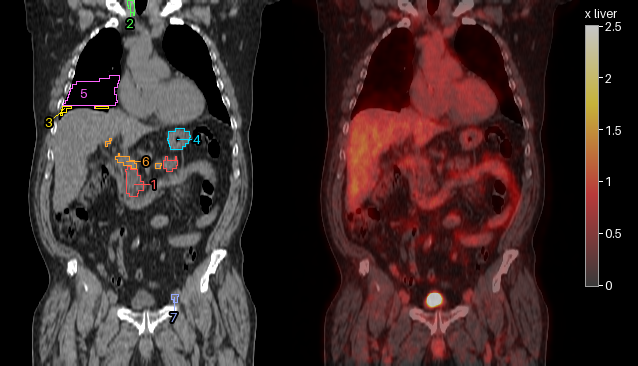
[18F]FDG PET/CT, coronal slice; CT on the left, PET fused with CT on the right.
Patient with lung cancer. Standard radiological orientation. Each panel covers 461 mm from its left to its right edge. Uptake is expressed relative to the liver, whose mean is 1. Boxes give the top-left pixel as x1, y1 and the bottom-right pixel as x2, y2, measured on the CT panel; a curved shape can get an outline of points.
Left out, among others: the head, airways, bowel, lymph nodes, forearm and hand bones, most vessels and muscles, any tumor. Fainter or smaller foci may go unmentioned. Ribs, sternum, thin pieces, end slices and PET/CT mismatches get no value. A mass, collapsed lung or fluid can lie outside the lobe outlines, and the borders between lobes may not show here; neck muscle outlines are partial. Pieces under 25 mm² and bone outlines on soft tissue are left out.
The plane lies in the middle of the trunk.
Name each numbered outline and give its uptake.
1: pancreas, mean uptake 0.5 times the liver's
2: right thyroid lobe
3: right lower lobe
4: stomach, mean uptake 0.6 times the liver's
5: right middle lobe, mean uptake 0.3 times the liver's
6: portal and splenic vein
7: left external iliac or femoral vein
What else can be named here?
Urinary bladder: x1=132 y1=291 x2=155 y2=309; peak above 2.5 times the liver's mean, the top of the scale
Liver: x1=52 y1=109 x2=154 y2=212; here 0.9 times the whole liver's mean
Left upper lobe: x1=164 y1=25 x2=229 y2=121; mean uptake 0.2 times the liver's
Right upper lobe: x1=73 y1=28 x2=120 y2=83; mean uptake 0.2 times the liver's
Left thyroid lobe: x1=145 y1=0 x2=155 y2=15
Myocardium: outline 168,78 188,78 189,81 196,84 196,87 199,88 204,97 205,105 202,115 199,115 194,121 185,121 184,124 165,124 164,121 158,121 152,103 155,103 161,109 162,115 168,116 169,119 184,119 185,116 192,116 193,113 197,112 199,105 198,97 190,87 186,87 185,83 179,83 178,87 170,87 169,90 166,87 162,87 163,81 167,81; mean uptake 0.6 times the liver's
Right atrium: x1=118 y1=75 x2=151 y2=118; mean uptake 0.6 times the liver's
Left ventricle: x1=151 y1=84 x2=198 y2=118; mean uptake 0.6 times the liver's
Aorta: x1=127 y1=34 x2=156 y2=90; mean uptake 0.7 times the liver's
Left external iliac or femoral artery: x1=175 y1=288 x2=180 y2=293
Right iliac artery: x1=132 y1=238 x2=137 y2=246
Right external iliac or femoral artery: x1=108 y1=291 x2=112 y2=296
Right external iliac or femoral vein: x1=109 y1=294 x2=116 y2=302
Inferior vena cava: x1=130 y1=116 x2=134 y2=118
Pulmonary artery: x1=149 y1=56 x2=168 y2=77; mean uptake 0.7 times the liver's
Left gluteus minimus: x1=218 y1=263 x2=222 y2=268
Left iliopsoas: x1=182 y1=257 x2=210 y2=334; mean uptake 0.2 times the liver's
Right iliopsoas: x1=76 y1=269 x2=105 y2=337; mean uptake 0.3 times the liver's
Left ilium: outline 214,250 225,250 224,256 217,263 214,271 209,272 206,290 201,290 201,278 208,271; mean uptake 0.3 times the liver's
Left pubic bone: x1=147 y1=307 x2=175 y2=331; mean uptake 0.4 times the liver's
Right pubic bone: x1=118 y1=307 x2=144 y2=334; mean uptake 0.5 times the liver's
Right ilium: x1=68 y1=260 x2=76 y2=274
Left clavicle: x1=162 y1=0 x2=180 y2=15
Right clavicle: x1=107 y1=0 x2=124 y2=15
Right ribs: x1=106 y1=19 x2=117 y2=27 and x1=91 y1=28 x2=97 y2=37 and x1=79 y1=44 x2=84 y2=49 and x1=73 y1=56 x2=78 y2=65 and x1=68 y1=72 x2=73 y2=77 and x1=65 y1=84 x2=70 y2=93 and x1=57 y1=100 x2=63 y2=108 and x1=51 y1=122 x2=55 y2=134 and x1=48 y1=150 x2=52 y2=159
Left ribs: x1=171 y1=19 x2=182 y2=24 and x1=191 y1=25 x2=198 y2=30 and x1=210 y1=53 x2=215 y2=58 and x1=214 y1=69 x2=219 y2=74 and x1=217 y1=81 x2=222 y2=90 and x1=222 y1=97 x2=229 y2=105 and x1=231 y1=119 x2=236 y2=127 and x1=233 y1=144 x2=237 y2=152